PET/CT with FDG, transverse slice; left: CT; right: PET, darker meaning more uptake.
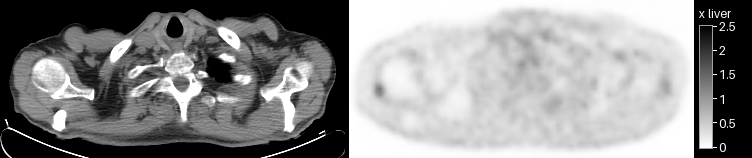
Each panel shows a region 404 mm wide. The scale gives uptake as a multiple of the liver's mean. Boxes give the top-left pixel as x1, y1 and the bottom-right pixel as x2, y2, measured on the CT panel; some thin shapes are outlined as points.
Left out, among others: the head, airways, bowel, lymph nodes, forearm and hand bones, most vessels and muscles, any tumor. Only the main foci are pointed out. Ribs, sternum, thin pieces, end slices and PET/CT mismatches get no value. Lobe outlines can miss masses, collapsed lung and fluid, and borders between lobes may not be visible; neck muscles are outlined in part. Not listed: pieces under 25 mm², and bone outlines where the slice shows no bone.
Level of the thoracic inlet.
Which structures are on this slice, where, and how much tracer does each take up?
The left upper lobe is at x1=209 y1=62 x2=223 y2=77. The left thyroid lobe is at x1=182 y1=21 x2=193 y2=44. Right thyroid lobe at x1=154 y1=29 x2=167 y2=48. The left deep back muscles are at x1=188 y1=98 x2=208 y2=122, mean uptake 0.6 times the liver's. The right deep back muscles are at x1=150 y1=94 x2=177 y2=119, mean uptake 0.5 times the liver's. Left clavicle: x1=219 y1=28 x2=239 y2=48. Right clavicle at x1=110 y1=40 x2=130 y2=62. Left humerus: x1=290 y1=62 x2=311 y2=80. The right humerus is at x1=33 y1=58 x2=68 y2=95, mean uptake 0.1 times the liver's. The left scapula is at outline 287,68 307,81 303,89 294,91 289,97 294,108 293,127 289,131 285,129 285,112 281,100 277,97 268,100 261,93 263,89 277,86, mean uptake 0.3 times the liver's. Right scapula x1=51 y1=79 x2=93 y2=98 and x1=53 y1=110 x2=65 y2=130: mean uptake 0.2 times the liver's. Vertebrae (parts of three levels), x1=165 y1=53 x2=193 y2=73 and outline 190,73 202,86 187,102 185,120 182,121 178,101 170,93 158,91 153,94 151,90 165,78 169,78 174,88 183,93 190,84 186,76 and x1=203 y1=96 x2=214 y2=105, mean uptake 0.8 times the liver's. Right ribs at x1=129 y1=60 x2=162 y2=77 and outline 161,73 163,74 163,78 160,81 153,83 144,92 138,95 132,94 134,89 156,78. The left ribs are at x1=219 y1=54 x2=233 y2=62 and x1=198 y1=72 x2=207 y2=76 and x1=233 y1=76 x2=249 y2=84 and x1=219 y1=97 x2=227 y2=100.